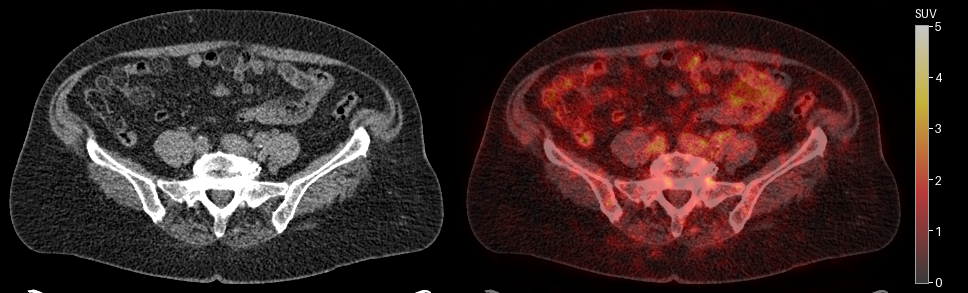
[18F]FDG PET/CT, transverse slice; CT on the left, PET fused with CT on the right.
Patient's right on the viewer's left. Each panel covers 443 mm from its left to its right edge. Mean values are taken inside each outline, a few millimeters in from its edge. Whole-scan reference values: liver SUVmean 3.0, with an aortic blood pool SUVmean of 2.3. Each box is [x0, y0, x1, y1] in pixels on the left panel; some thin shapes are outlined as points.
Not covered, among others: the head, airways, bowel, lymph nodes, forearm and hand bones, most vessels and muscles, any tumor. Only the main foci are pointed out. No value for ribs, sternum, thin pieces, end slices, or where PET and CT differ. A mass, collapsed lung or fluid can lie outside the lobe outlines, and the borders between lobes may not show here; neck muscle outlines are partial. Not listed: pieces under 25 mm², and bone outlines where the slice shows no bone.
The slice passes through the pelvis.
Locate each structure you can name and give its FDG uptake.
Left iliac artery: [254, 132, 267, 144]. Right iliac artery at [197, 134, 207, 141]. Left iliac vein, [223, 136, 253, 153], SUVmean 2.0, below the liver. Right iliac vein at [194, 142, 208, 153]. The left deep back muscles are at [228, 216, 270, 247], SUVmean 1.0. Right deep back muscles [168, 211, 211, 244]: SUVmean 0.8. Left gluteus medius, [298, 157, 367, 215], SUVmean 0.8. The right gluteus medius is at [86, 163, 139, 207], SUVmean 0.7. Left psoas [257, 134, 297, 166]: SUVmean 1.4. Left iliacus: outline 345,137 348,139 344,147 321,166 297,178 291,178 292,173 333,148. The right psoas is at [155, 131, 193, 162], SUVmean 1.1. Right iliacus: [118, 157, 148, 173]. Left ilium, outline 360,125 368,134 367,150 311,182 296,203 284,230 278,233 272,223 272,214 285,199 289,185 336,156, SUVmean 1.3. Right ilium, outline 89,137 117,162 151,179 165,210 161,221 155,223 146,212 134,185 124,175 91,158 86,147, SUVmean 1.4. Sacrum outline 199,171 218,177 251,174 258,182 287,183 287,190 281,195 269,196 254,207 245,201 238,204 227,217 224,229 215,232 214,216 199,199 188,206 185,199 177,201 157,184 157,180 191,179: SUVmean 1.4. Vertebra [196, 152, 248, 173]: SUVmean 1.6.